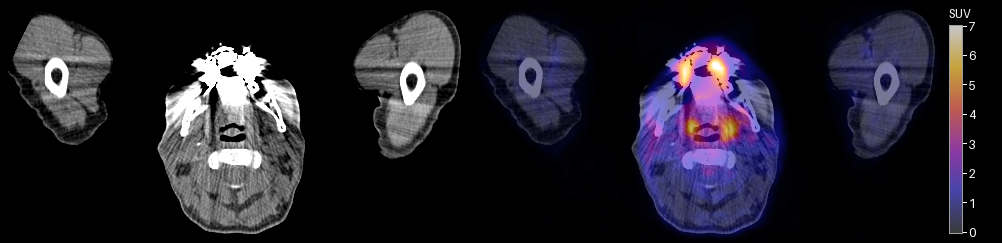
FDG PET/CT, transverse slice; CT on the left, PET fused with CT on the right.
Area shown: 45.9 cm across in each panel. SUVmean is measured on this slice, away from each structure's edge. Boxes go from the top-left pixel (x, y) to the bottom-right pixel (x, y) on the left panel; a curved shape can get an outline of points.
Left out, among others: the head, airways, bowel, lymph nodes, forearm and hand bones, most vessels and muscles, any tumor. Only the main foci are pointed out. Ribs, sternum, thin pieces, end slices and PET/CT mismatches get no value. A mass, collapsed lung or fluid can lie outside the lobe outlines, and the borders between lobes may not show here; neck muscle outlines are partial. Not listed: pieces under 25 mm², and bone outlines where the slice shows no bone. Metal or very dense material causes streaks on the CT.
Level of the upper cervical spine.
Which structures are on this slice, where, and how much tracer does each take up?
Anatomy and uptake:
Left humerus: (400, 61) to (424, 105); SUVmean 0.6
Right humerus: (45, 57) to (67, 97); SUVmean 0.5
Cervical vertebrae (parts of two levels): (220, 149) to (250, 163) and (208, 152) to (218, 168) and (254, 152) to (259, 168); SUVmean 2.1
Focal uptake at the level of the upper neck, over 4 cm in front of the spine, near the midline, at (199, 46) to (254, 102): peak above SUV 7, the top of the scale. A focus of increased uptake lies at the level of the upper neck, right of the midline, in front of the spine, at (207, 105) to (232, 145); peak SUV 6.1 in this picture. A focus of increased uptake lies at the level of the upper neck, left of the midline, in front of the spine, at (233, 108) to (274, 144); peak SUV 6.0 in this picture.